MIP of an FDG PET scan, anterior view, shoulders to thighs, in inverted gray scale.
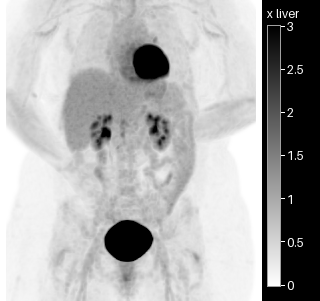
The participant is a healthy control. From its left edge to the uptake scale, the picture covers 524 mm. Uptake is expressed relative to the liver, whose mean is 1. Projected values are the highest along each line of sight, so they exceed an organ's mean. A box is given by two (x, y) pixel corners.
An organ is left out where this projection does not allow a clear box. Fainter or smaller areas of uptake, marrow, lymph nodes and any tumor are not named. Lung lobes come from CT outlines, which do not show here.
| Structure | Location | Uptake |
|---|---|---|
| heart | (107, 39)-(170, 87) | peak above 3 times the liver's mean, the top of the scale |
| liver | (64, 69)-(156, 159) | projected value about 1.1 x the liver's mean |
| left kidney | (141, 109)-(174, 151) | peak above 3 times the liver's mean, the top of the scale |
| right kidney | (85, 111)-(121, 156) | peak above 3 times the liver's mean, the top of the scale |
| urinary bladder | (104, 225)-(153, 262) | peak above 3 times the liver's mean, the top of the scale |
There is also increased uptake at (111, 219)-(151, 232) on this projection (peak above 3 times the liver's mean, the top of the scale).